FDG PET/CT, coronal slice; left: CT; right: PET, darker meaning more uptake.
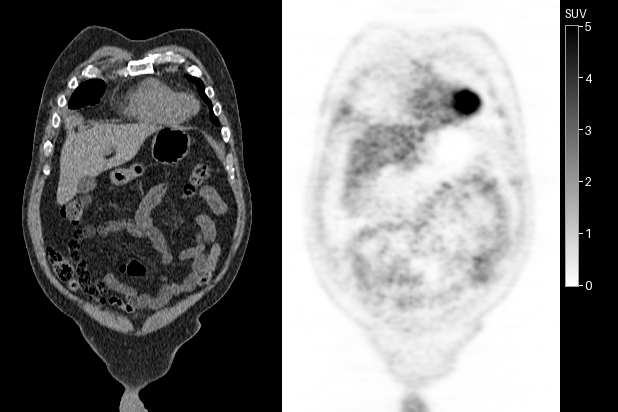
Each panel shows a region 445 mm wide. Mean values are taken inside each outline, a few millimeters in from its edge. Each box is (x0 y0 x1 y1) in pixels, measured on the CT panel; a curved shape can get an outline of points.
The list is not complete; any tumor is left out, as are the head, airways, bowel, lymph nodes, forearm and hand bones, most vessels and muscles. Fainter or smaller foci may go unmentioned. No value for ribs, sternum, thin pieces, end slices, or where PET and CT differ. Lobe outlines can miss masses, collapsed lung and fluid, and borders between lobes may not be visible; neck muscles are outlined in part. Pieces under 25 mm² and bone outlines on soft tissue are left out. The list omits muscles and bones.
The plane lies in the front part of the trunk.
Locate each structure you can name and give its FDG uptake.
Gallbladder, (77 174 95 192), SUVmean 1.0, below the liver. The liver is at (57 116 161 205), SUVmean 2.0. Right middle lobe, (68 79 103 108), SUVmean 0.4, well below the liver. The left upper lobe is at outline 186,75 195,77 202,82 204,95 211,103 212,113 218,122 217,124 210,121 210,107 199,95 198,84 186,78. Stomach (151 127 190 164) and (110 163 143 184): SUVmean 0.1, well below the liver. Myocardium (175 94 199 117): above SUV 5, the top of the scale. The left ventricle is at (186 105 192 109). The right ventricle is at (128 79 183 123), SUVmean 2.3, above the liver.